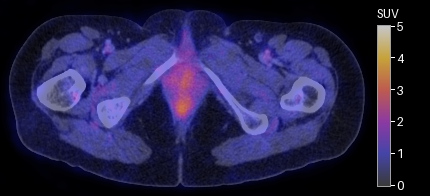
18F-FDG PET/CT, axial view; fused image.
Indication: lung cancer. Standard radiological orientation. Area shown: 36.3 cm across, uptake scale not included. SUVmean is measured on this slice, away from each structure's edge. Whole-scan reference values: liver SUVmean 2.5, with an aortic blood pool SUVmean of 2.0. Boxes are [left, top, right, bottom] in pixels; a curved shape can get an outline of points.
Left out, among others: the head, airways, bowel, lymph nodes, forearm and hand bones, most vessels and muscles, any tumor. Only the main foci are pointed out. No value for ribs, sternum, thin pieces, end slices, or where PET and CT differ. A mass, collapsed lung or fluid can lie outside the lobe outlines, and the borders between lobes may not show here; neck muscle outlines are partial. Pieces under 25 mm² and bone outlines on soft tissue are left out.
Pelvic level.
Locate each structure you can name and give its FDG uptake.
[{"structure": "left gluteus maximus", "location": "[216, 121, 319, 165]", "uptake": "SUVmean about 0.7"}, {"structure": "right gluteus maximus", "location": "[56, 118, 148, 162]", "uptake": "SUVmean about 0.8"}, {"structure": "right iliopsoas", "location": "[75, 55, 92, 73]", "uptake": "SUVmean about 0.9"}, {"structure": "left inferior pubic (ischiopubic) ramus and ischium", "location": "outline 203,67 219,78 244,109 265,115 266,126 262,133 247,133", "uptake": "SUVmean about 0.8"}, {"structure": "right ischium", "location": "[98, 97, 129, 126]", "uptake": "SUVmean about 1.0"}, {"structure": "right pubic bone", "location": "[144, 54, 177, 85]"}, {"structure": "left femur", "location": "[281, 76, 324, 112]", "uptake": "SUVmean about 0.7"}, {"structure": "right femur", "location": "[37, 69, 85, 110]", "uptake": "SUVmean about 0.7"}]